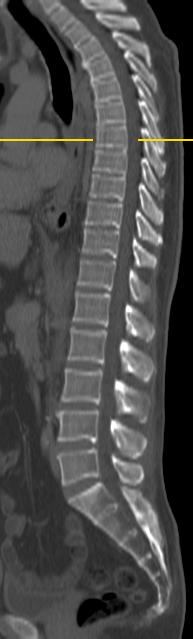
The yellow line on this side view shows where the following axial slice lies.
The line runs through the body of T7.
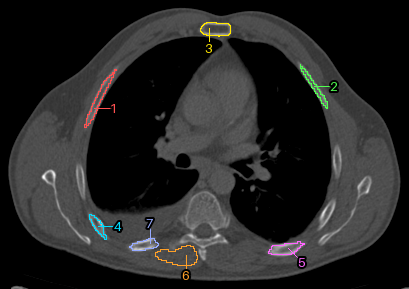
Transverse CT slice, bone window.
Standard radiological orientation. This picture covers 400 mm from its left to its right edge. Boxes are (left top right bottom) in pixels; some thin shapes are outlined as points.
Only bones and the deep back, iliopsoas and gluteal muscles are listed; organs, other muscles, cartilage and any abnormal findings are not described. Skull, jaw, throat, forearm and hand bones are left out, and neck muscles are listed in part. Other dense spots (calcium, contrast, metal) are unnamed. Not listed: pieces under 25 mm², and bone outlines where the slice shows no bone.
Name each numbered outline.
1: right 4th rib
2: left 4th rib
3: sternum
4: right 6th rib
5: left 7th rib
6: right deep back muscles
7: right 7th rib
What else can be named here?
Part of T6: (198 249 205 259)
T7 vertebra: (184 191 223 230) and (169 232 227 248)
Left 5th rib: (334 146 340 177)
Left 6th rib: (317 200 334 230)
Right 5th rib: (77 164 85 199)
Left scapula: outline 365,176 371,179 369,190 358,199 350,219 326,241 319,243 323,235 337,229 347,220 356,202 357,186
Right scapula: outline 49,169 53,170 56,175 55,188 60,209 74,228 89,238 89,243 77,235 60,213 53,188 42,178 43,173
Left deep back muscles: (209 246 251 265)